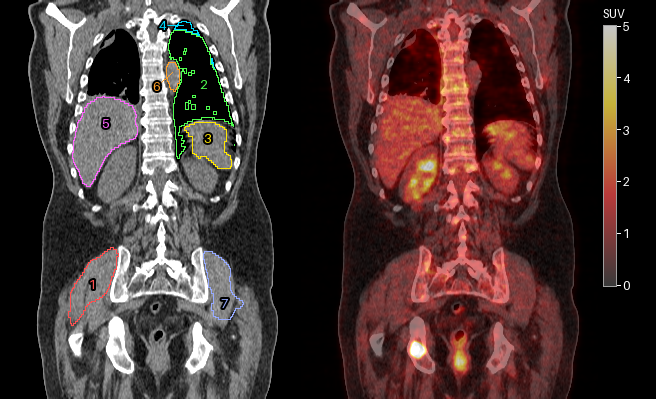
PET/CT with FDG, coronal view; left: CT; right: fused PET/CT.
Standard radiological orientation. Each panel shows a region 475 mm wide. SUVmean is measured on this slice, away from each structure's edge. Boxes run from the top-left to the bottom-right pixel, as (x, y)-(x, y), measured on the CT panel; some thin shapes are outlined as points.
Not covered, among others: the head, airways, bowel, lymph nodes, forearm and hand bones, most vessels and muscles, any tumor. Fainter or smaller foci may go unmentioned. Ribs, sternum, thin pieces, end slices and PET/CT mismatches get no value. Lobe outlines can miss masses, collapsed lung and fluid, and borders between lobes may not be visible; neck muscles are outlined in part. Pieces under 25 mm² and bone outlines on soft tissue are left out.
The plane lies in the back part of the trunk.
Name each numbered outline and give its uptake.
1: right gluteus medius, SUVmean about 0.8
2: left lower lobe, SUVmean about 0.5
3: spleen, SUVmean about 2.0
4: left upper lobe
5: liver, SUVmean about 1.9
6: aorta, SUVmean about 1.2
7: left gluteus medius, SUVmean about 0.8
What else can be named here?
Left kidney: (182, 159)-(217, 192); SUVmean about 2.0
Right kidney: (98, 146)-(135, 201); SUVmean about 2.5
Right lower lobe: (87, 41)-(138, 102); SUVmean about 0.7
Right upper lobe: (114, 30)-(132, 42) and (106, 32)-(112, 38)
Left deep back muscles: (167, 199)-(200, 256) and (152, 0)-(169, 14); SUVmean about 0.9
Right deep back muscles: (123, 217)-(153, 261) and (125, 0)-(144, 16); SUVmean about 0.7
Left gluteus maximus: (229, 294)-(259, 398); SUVmean about 0.6
Right gluteus maximus: (63, 358)-(83, 398) and (59, 294)-(69, 316) and (60, 328)-(64, 334); SUVmean about 0.6
Left hip bone: (186, 322)-(212, 372); SUVmean about 1.0
Left ilium: (191, 247)-(207, 302); SUVmean about 1.6
Right hip bone: (105, 317)-(132, 372); SUVmean about 1.0 outside the focus
Right ilium: (111, 245)-(129, 301); SUVmean about 1.5
Sacrum: (126, 268)-(193, 301); SUVmean about 1.4
Right femur: (68, 332)-(81, 355); SUVmean about 0.3
Left scapula: outline (230, 0) (239, 0) (239, 1) (237, 2) (236, 5) (233, 6) (231, 10) (229, 11) (227, 15) (227, 20) (231, 28) (231, 33) (232, 34) (232, 48) (234, 52) (234, 55) (235, 56) (235, 61) (237, 64) (237, 68) (238, 69) (238, 72) (239, 73) (239, 76) (240, 77) (240, 87) (235, 87) (235, 82) (234, 81) (234, 79) (235, 78) (235, 71) (236, 70) (236, 62) (235, 61) (235, 58) (232, 53) (232, 39) (231, 38) (231, 34) (230, 33) (230, 30) (226, 22) (224, 20) (224, 19) (222, 18) (221, 16) (219, 16) (218, 14) (215, 14) (215, 13) (213, 12) (212, 10) (211, 10) (211, 7) (216, 7) (217, 9) (220, 9) (221, 7) (224, 7) (226, 6) (227, 4) (229, 3); SUVmean about 0.9
Right scapula: outline (49, 2) (54, 4) (68, 21) (78, 22) (82, 19) (85, 21) (72, 34) (71, 48) (67, 60) (69, 67) (67, 83) (72, 94) (70, 102) (66, 100) (67, 54) (70, 46) (70, 32) (58, 20) (46, 14) (46, 7); SUVmean about 0.8
Vertebrae (parts of 17 levels): (145, 0)-(149, 5) and (144, 9)-(155, 18) and (154, 13)-(171, 27) and (132, 19)-(148, 27) and (153, 26)-(162, 46) and (141, 28)-(151, 46) and (142, 47)-(162, 61) and (142, 62)-(163, 76) and (141, 77)-(166, 91) and (142, 92)-(167, 106) and (142, 105)-(169, 121) and (142, 122)-(171, 136) and (142, 139)-(173, 154) and (142, 157)-(173, 173) and (145, 180)-(155, 207) and (162, 180)-(178, 205) and (142, 195)-(151, 209) and (169, 195)-(175, 205) and (133, 204)-(137, 211) and (152, 206)-(167, 222) and (144, 215)-(148, 220) and (158, 223)-(164, 239) and (156, 238)-(164, 252) and (144, 255)-(177, 269); SUVmean about 1.9
Right ribs: (126, 21)-(132, 27) and (136, 30)-(141, 40) and (94, 34)-(102, 44) and (139, 43)-(141, 50) and (86, 58)-(92, 68) and (81, 75)-(86, 85) and (78, 92)-(85, 102) and (75, 105)-(81, 115) and (70, 124)-(74, 134) and (68, 144)-(71, 153) and (71, 167)-(75, 177) and (79, 189)-(83, 198) and (93, 204)-(100, 209)
Left ribs: (170, 15)-(179, 23) and (196, 22)-(207, 35) and (163, 28)-(169, 38) and (163, 41)-(166, 50) and (210, 45)-(216, 55) and (215, 62)-(222, 72) and (220, 77)-(228, 87) and (225, 92)-(231, 104) and (232, 111)-(237, 123) and (236, 135)-(240, 145) and (234, 157)-(239, 168) and (225, 182)-(229, 190) and (211, 197)-(218, 199)
Increased uptake in or close to the right kidney lies at (111, 180)-(114, 183) and (119, 161)-(132, 169); highest among them: peak over SUV 5, where the scale ends.
There is a focus of increased uptake in the right ischium (peak over SUV 5, where the scale ends), at (109, 341)-(123, 357). A focus of increased uptake lies in the chest, right of the midline, next to the right lower lobe and the spine, at (139, 86)-(141, 93); peak SUV 3.0 in this picture. Focal uptake in the chest, near the midline, next to the spine and the right lower lobe, at (141, 77)-(149, 81): peak SUV 2.9 in this picture. At the edge of a vertebra, degenerative change or muscle can take up FDG; infection, inflammation or a tumor can look the same.
Further areas of uptake in the abdomen or pelvis: (155, 358)-(162, 364); peak SUV 4.9 in this picture.